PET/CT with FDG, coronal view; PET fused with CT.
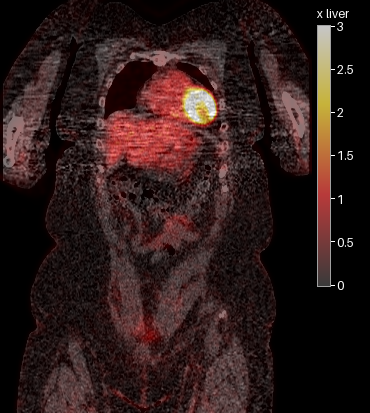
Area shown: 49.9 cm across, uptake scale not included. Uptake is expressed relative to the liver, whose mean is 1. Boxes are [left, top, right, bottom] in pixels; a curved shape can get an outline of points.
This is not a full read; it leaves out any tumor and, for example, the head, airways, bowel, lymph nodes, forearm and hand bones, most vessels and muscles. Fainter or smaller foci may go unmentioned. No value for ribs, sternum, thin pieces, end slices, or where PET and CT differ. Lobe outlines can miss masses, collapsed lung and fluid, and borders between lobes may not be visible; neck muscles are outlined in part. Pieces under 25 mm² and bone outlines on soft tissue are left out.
The plane lies in the front part of the trunk.
Structures:
- Liver: [103, 113, 193, 175]; here 1.0 times the whole liver's mean
- Right middle lobe: [105, 76, 150, 116]; mean uptake 0.2 times the liver's
- Left upper lobe: outline 179,64 190,66 197,70 207,79 211,90 208,90 201,82 179,69
- Right upper lobe: [117, 63, 154, 77]; mean uptake 0.2 times the liver's
- Stomach: [140, 133, 202, 182]; mean uptake 0.5 times the liver's
- Myocardium: [185, 88, 213, 122]; peak over 3 x liver, where the scale ends
- Left ventricle: [193, 95, 208, 118]; mean uptake 2.0 times the liver's
- Right ventricle: [145, 72, 195, 121]; mean uptake 1.0 times the liver's
- Left iliopsoas: [205, 327, 207, 350]
- Left ilium: [219, 310, 224, 317]
- Left humerus: [282, 91, 304, 137]; mean uptake 0.3 times the liver's
- Right humerus: [4, 116, 22, 167]; mean uptake 0.3 times the liver's
- Sternum: [149, 51, 169, 65]
- Right ribs: [130, 53, 133, 58] and [116, 64, 123, 72] and [106, 79, 111, 87] and [98, 97, 104, 104] and [96, 119, 102, 128] and [96, 139, 102, 147] and [98, 165, 102, 170]
- Left ribs: [200, 66, 205, 74] and [211, 82, 215, 88] and [219, 100, 223, 109] and [220, 123, 226, 131] and [221, 142, 228, 150] and [220, 165, 226, 176] and [224, 186, 226, 189]